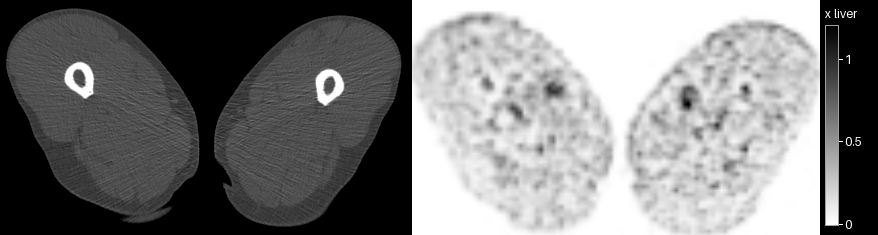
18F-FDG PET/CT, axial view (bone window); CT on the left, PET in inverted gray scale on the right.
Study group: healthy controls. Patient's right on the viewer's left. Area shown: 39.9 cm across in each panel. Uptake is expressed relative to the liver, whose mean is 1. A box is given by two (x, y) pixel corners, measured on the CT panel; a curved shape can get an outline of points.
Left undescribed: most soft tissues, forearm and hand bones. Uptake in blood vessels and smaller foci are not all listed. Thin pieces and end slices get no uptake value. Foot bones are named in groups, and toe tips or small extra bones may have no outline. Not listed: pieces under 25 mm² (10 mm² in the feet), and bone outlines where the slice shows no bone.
The slice passes through the thighs.
Left femur, (314, 68)-(344, 106), about 0.3 x liver. Right femur, (63, 61)-(94, 98), about 0.2 x liver.